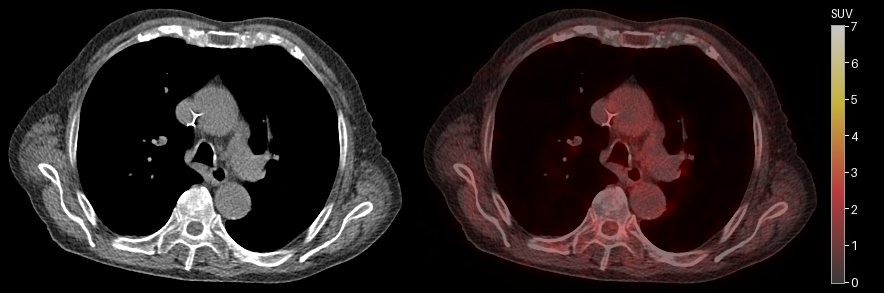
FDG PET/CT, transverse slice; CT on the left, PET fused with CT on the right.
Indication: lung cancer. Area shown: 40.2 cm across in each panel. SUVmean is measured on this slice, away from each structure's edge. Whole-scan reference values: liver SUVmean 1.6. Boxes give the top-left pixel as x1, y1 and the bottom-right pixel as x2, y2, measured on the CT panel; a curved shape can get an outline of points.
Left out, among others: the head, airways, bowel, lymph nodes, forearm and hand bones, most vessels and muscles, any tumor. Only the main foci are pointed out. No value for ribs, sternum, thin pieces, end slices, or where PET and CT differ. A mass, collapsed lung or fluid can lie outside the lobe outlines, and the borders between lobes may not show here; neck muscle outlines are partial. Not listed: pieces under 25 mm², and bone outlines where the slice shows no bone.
Thoracic level.
Structures:
Left lower lobe: x1=227 y1=190 x2=300 y2=251; SUVmean 0.3, well below the liver
Right lower lobe: x1=108 y1=190 x2=183 y2=234; SUVmean 0.4, well below the liver
Left upper lobe: x1=224 y1=47 x2=338 y2=231; SUVmean 0.2, well below the liver
Right upper lobe: x1=77 y1=38 x2=226 y2=225; SUVmean 0.3, well below the liver
Aorta: x1=193 y1=87 x2=236 y2=134 and x1=214 y1=183 x2=250 y2=219; SUVmean 1.1, below the liver
Pulmonary artery: x1=230 y1=127 x2=258 y2=179; SUVmean 1.1, below the liver
Left deep back muscles: x1=196 y1=249 x2=229 y2=269; SUVmean 0.9
Right deep back muscles: x1=159 y1=246 x2=186 y2=265; SUVmean 0.8
Left scapula: outline 364,202 371,203 372,208 369,212 349,220 333,241 301,260 301,257 309,251 331,240 339,232 345,217; SUVmean 0.9
Right scapula: outline 43,163 56,171 62,191 62,201 73,216 82,220 92,245 84,229 63,209 58,187 39,169 38,166
Sternum: x1=203 y1=31 x2=241 y2=47
Vertebrae (parts of two levels): x1=157 y1=187 x2=227 y2=257 and x1=185 y1=250 x2=193 y2=269; SUVmean 1.0
Right ribs: x1=70 y1=116 x2=78 y2=165 and x1=77 y1=193 x2=95 y2=225 and outline 174,212 174,226 163,235 150,254 114,245 119,238 141,240 153,235
Left ribs: x1=290 y1=47 x2=318 y2=77 and x1=339 y1=115 x2=346 y2=166 and x1=305 y1=204 x2=332 y2=242 and outline 220,220 226,233 241,248 254,253 287,252 289,256 276,265 247,262 236,256 216,233 215,225